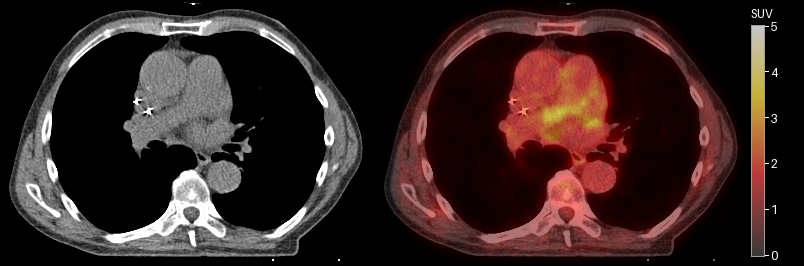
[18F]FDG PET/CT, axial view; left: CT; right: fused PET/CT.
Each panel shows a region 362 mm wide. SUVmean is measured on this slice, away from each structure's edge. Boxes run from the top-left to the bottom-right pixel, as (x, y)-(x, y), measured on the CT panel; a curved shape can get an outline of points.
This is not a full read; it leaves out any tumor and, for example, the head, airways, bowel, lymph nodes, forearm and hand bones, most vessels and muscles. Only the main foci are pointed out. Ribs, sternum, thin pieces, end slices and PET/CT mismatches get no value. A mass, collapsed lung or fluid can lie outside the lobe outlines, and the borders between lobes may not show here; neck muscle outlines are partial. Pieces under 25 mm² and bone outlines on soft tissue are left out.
The slice passes through the chest.
Anatomy and uptake:
- Left lower lobe: (213, 126)-(323, 229); SUVmean 0.3
- Right lower lobe: (65, 146)-(195, 233); SUVmean 0.4
- Left upper lobe: (180, 32)-(323, 148); SUVmean 0.3
- Right upper lobe: (51, 33)-(166, 188); SUVmean 0.3
- Aorta: (140, 50)-(186, 94) and (207, 160)-(241, 193); SUVmean 1.7
- Pulmonary artery: outline (200, 55) (215, 58) (221, 67) (221, 83) (215, 96) (201, 105) (188, 106) (156, 139) (137, 145) (131, 136) (134, 127) (182, 105) (190, 72) (188, 67) and (245, 146)-(250, 151); SUVmean 1.9
- Left deep back muscles: (197, 229)-(236, 245); SUVmean 0.8
- Right deep back muscles: (156, 229)-(187, 245); SUVmean 0.8
- Right scapula: (26, 184)-(59, 216)
- Sternum: (161, 22)-(204, 34)
- Vertebrae (parts of two levels): (159, 170)-(224, 236) and (188, 230)-(195, 243); SUVmean 1.6
- Right ribs: (68, 30)-(110, 68) and (42, 113)-(50, 143) and (48, 160)-(56, 182) and (62, 195)-(79, 220) and outline (171, 202) (174, 211) (157, 232) (121, 242) (108, 239) (108, 235) (126, 234) (152, 224) (163, 215)
- Left ribs: (264, 32)-(293, 54) and (314, 87)-(327, 106) and (325, 127)-(332, 145) and (316, 163)-(326, 185) and (209, 205)-(219, 220) and (265, 209)-(304, 237)